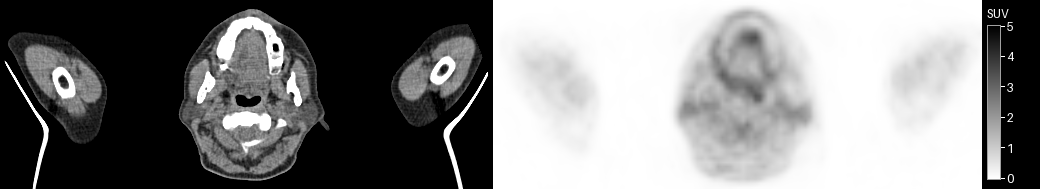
[18F]FDG PET/CT, axial view; CT on the left, PET in inverted gray scale on the right.
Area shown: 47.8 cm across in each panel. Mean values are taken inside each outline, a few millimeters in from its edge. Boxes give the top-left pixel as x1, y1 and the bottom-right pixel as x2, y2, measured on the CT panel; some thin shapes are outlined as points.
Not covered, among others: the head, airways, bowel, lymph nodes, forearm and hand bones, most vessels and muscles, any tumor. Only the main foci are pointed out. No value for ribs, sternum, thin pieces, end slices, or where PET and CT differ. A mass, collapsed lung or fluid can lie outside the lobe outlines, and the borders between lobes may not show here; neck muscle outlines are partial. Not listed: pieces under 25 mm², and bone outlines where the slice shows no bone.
Level of the upper cervical spine.
| Structure | Location | Uptake |
|---|---|---|
| left humerus | x1=430 y1=56 x2=455 y2=84 | SUVmean 0.6 |
| right humerus | x1=52 y1=66 x2=74 y2=97 | SUVmean 0.7 |
| cervical vertebrae (parts of two levels) | x1=232 y1=111 x2=257 y2=126 and x1=258 y1=113 x2=269 y2=129 and x1=223 y1=116 x2=231 y2=127 and x1=277 y1=119 x2=285 y2=126 and x1=246 y1=141 x2=259 y2=144 | - |
There is a focus of increased uptake at the level of the upper neck, over 4 cm in front of the spine, near the midline (peak SUV 3.4 in this picture), at x1=254 y1=35 x2=263 y2=42. There is a focus of increased uptake at the level of the upper neck, left of the midline, in front of the spine (peak SUV 3.3 in this picture), at x1=261 y1=93 x2=266 y2=98.